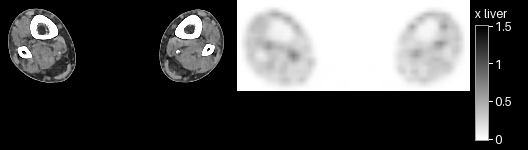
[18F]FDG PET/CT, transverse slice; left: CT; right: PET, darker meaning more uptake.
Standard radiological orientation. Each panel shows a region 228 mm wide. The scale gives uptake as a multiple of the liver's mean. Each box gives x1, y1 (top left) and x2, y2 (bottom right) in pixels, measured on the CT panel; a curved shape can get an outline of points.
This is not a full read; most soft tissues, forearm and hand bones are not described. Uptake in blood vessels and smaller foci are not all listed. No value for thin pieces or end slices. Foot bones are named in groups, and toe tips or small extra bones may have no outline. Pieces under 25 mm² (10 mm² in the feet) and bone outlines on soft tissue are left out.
Lower legs.
Left fibula at x1=202 y1=43 x2=214 y2=55. The right fibula is at x1=17 y1=45 x2=32 y2=58. The left tibia is at x1=176 y1=14 x2=202 y2=39, about 0.1 x liver. The right tibia is at x1=30 y1=14 x2=58 y2=39, about 0.1 x liver.